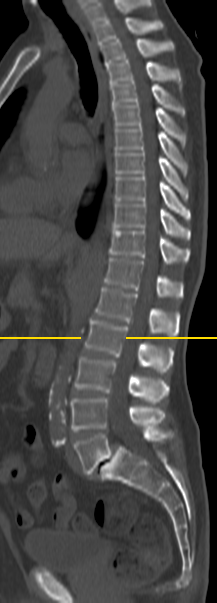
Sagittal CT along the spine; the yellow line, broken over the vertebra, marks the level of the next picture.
The line crosses the L2 vertebral body.
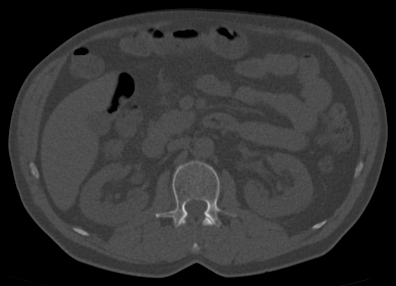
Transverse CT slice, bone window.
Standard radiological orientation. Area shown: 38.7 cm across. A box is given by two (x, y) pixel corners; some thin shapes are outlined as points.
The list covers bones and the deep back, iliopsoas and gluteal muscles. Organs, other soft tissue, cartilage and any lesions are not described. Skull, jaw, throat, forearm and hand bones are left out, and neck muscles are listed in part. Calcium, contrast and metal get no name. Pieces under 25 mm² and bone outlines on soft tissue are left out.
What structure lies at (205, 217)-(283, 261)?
Left deep back muscles.
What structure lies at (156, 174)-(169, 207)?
Right psoas.
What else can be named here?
Left 12th rib: (313, 220)-(326, 227)
Right 12th rib: (73, 228)-(87, 235)
Right deep back muscles: (114, 222)-(190, 259)
Left 11th rib: (354, 162)-(363, 175)
Part of L1: (204, 217)-(212, 224)
Left psoas: (222, 173)-(236, 205)
Right 11th rib: (30, 163)-(38, 176)
L2 vertebra: (156, 160)-(223, 225)